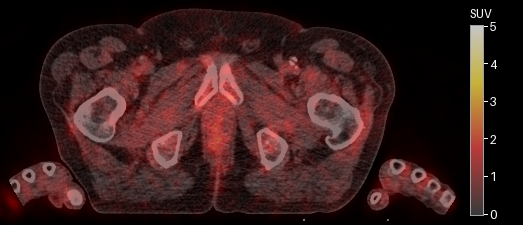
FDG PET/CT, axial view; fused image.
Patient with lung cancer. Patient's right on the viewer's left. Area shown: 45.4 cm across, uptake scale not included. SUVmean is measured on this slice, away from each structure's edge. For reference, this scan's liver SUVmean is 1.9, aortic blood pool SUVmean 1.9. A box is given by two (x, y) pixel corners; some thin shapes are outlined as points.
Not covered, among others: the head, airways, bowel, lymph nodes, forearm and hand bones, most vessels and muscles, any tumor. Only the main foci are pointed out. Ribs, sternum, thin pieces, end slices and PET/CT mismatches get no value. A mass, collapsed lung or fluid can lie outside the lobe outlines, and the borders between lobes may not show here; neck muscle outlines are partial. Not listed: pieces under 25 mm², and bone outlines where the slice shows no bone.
Pelvis.
[{"structure": "left gluteus maximus", "location": "(249, 153)-(355, 200)", "uptake": "SUVmean about 0.4"}, {"structure": "right gluteus maximus", "location": "(84, 145)-(191, 198)", "uptake": "SUVmean about 0.4"}, {"structure": "left iliopsoas", "location": "(302, 67)-(329, 89)", "uptake": "SUVmean about 1.1"}, {"structure": "right iliopsoas", "location": "(108, 70)-(134, 90)", "uptake": "SUVmean about 0.7"}, {"structure": "left ischium", "location": "(256, 128)-(288, 169)", "uptake": "SUVmean about 0.9"}, {"structure": "left pubic body", "location": "(219, 61)-(241, 106)", "uptake": "SUVmean about 1.5"}, {"structure": "right ischium", "location": "(152, 130)-(181, 167)", "uptake": "SUVmean about 0.9"}, {"structure": "right pubic body", "location": "(195, 62)-(217, 110)", "uptake": "SUVmean about 1.5"}, {"structure": "left femur", "location": "(307, 92)-(362, 150)", "uptake": "SUVmean about 0.4"}, {"structure": "right femur", "location": "(73, 88)-(125, 142)", "uptake": "SUVmean about 0.5"}]